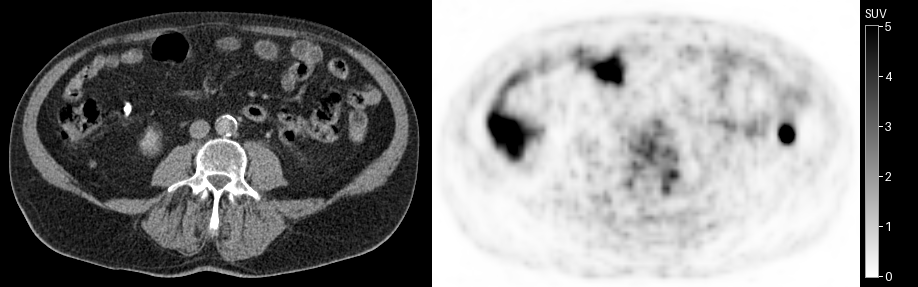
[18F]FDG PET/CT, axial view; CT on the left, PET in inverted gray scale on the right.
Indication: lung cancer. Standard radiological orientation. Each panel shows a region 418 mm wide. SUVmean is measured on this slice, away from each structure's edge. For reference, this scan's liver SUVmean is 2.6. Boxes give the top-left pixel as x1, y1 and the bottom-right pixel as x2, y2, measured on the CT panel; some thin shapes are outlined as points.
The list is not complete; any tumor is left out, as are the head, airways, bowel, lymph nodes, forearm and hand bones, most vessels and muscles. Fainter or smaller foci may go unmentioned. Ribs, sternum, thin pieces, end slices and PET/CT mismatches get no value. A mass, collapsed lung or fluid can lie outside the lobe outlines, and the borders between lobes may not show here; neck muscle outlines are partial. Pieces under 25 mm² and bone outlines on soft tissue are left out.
Abdominal level.
[{"structure": "right kidney", "location": "x1=141 y1=128 x2=158 y2=153"}, {"structure": "aorta", "location": "x1=215 y1=116 x2=237 y2=135", "uptake": "mean SUV 2.3, similar to the liver"}, {"structure": "IVC", "location": "x1=189 y1=120 x2=209 y2=138", "uptake": "mean SUV 1.4, below the liver"}, {"structure": "left paraspinal muscles", "location": "x1=221 y1=200 x2=283 y2=258", "uptake": "mean SUV 0.9"}, {"structure": "right paraspinal muscles", "location": "x1=144 y1=194 x2=209 y2=252", "uptake": "mean SUV 0.9"}, {"structure": "left psoas muscle", "location": "x1=247 y1=143 x2=282 y2=190", "uptake": "mean SUV 0.8"}, {"structure": "right psoas muscle", "location": "x1=153 y1=145 x2=194 y2=184", "uptake": "mean SUV 0.9"}, {"structure": "vertebra", "location": "outline 216,139 231,140 243,149 246,159 243,181 258,198 248,193 235,195 224,190 218,197 217,225 213,228 210,222 215,196 211,188 193,191 188,184 179,185 174,190 169,188 195,175 199,149", "uptake": "mean SUV 2.6"}]
There is also increased uptake at x1=160 y1=57 x2=189 y2=83 and x1=347 y1=124 x2=362 y2=143 (highest among them: peak above the display maximum of SUV 5), outside the named organs. Uptake is also increased at x1=56 y1=111 x2=95 y2=157 (peak above the display maximum of SUV 5).